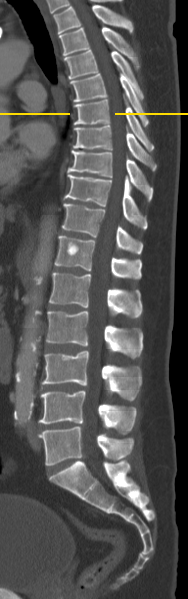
The yellow line on this side view shows where the following axial slice lies.
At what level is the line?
The line crosses the T7 vertebral body.
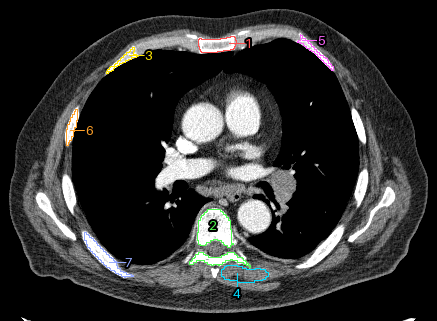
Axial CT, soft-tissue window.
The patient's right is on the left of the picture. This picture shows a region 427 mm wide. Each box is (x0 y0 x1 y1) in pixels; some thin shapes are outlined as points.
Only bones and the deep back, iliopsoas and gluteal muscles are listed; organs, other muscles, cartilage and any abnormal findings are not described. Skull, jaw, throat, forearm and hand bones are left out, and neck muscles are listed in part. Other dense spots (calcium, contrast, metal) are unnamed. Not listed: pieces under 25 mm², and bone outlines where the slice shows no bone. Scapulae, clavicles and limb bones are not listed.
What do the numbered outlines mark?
1: sternum
2: T7 vertebra
3: right 4th rib
4: left deep back muscles
5: left 4th rib
6: right 5th rib
7: right 7th rib
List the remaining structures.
Part of T6: (212 269 217 276)
Left 5th rib: (352 109 365 142)
Left 6th rib: (355 171 367 207)
Left 7th rib: outline 338,228 340,228 339,239 325,256 308,267 297,267 305,263
Right 6th rib: (63 177 76 214)
Right deep back muscles: (164 265 210 285)